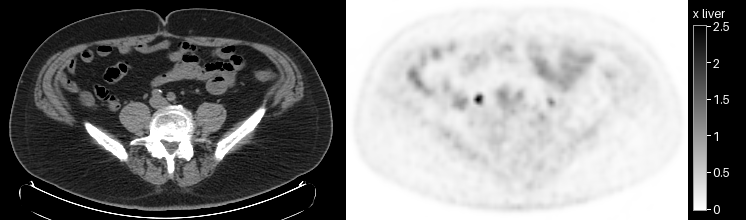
FDG PET/CT, axial slice; left: CT; right: PET, darker meaning more uptake.
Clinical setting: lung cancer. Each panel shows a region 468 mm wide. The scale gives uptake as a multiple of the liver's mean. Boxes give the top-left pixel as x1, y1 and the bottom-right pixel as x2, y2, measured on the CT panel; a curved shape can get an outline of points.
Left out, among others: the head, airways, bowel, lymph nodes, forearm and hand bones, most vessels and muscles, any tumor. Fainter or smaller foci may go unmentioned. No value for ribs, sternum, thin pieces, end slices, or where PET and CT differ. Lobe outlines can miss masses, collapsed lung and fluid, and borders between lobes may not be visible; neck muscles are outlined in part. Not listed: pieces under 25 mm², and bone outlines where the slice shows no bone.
Lower abdomen, at the iliac crests.
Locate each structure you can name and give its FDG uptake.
Anatomy and uptake:
Left common iliac artery: x1=166 y1=92 x2=175 y2=100
Right common iliac artery: x1=152 y1=89 x2=160 y2=97
Left common iliac vein: x1=160 y1=99 x2=166 y2=104
Right common iliac vein: x1=150 y1=97 x2=160 y2=107
Left deep back muscles: x1=176 y1=156 x2=213 y2=184; mean uptake 0.3 times the liver's
Right deep back muscles: x1=129 y1=152 x2=165 y2=183; mean uptake 0.3 times the liver's
Left psoas: x1=196 y1=103 x2=224 y2=132; mean uptake 0.3 times the liver's
Right psoas: x1=120 y1=103 x2=149 y2=133; mean uptake 0.4 times the liver's
Left ilium: outline 261,108 264,112 254,127 234,143 221,158 217,158 215,154 218,144 234,133; mean uptake 0.5 times the liver's
Right ilium: outline 86,124 118,143 123,148 126,159 120,159 100,143 90,134; mean uptake 0.5 times the liver's
Vertebrae (parts of two levels): outline 152,123 160,126 180,123 182,128 187,127 186,135 192,148 192,155 184,148 180,148 180,140 161,138 159,142 164,150 170,156 173,155 172,166 169,169 167,158 160,148 149,150 143,144 131,143 136,139 149,136 and x1=152 y1=150 x2=163 y2=157 and x1=178 y1=151 x2=189 y2=159; mean uptake 0.5 times the liver's
There is also increased uptake at x1=130 y1=97 x2=134 y2=101 (peak above 2.5 times the liver's mean, the top of the scale), outside the named organs.